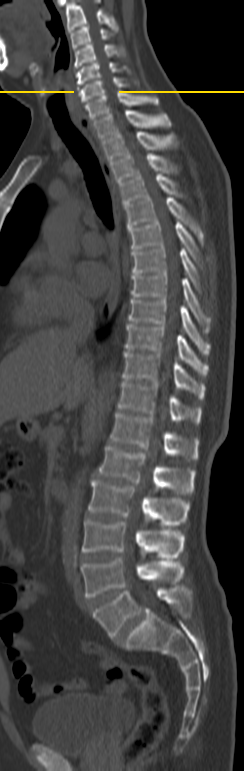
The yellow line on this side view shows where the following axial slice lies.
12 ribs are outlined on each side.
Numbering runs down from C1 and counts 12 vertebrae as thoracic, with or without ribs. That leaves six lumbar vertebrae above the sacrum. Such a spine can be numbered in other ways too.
Level: C6.
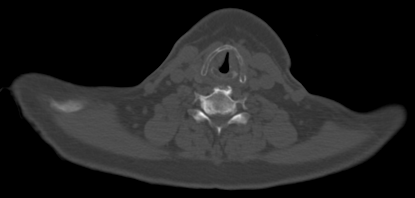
Axial CT, bone window.
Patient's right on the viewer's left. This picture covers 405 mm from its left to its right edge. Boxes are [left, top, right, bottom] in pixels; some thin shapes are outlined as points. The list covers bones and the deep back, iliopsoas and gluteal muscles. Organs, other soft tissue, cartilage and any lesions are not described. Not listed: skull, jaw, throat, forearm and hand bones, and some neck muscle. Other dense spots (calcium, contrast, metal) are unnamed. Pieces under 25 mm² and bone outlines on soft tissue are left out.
Labeled structures:
- C6: [194, 86, 247, 113]
- Part of C7: [188, 109, 209, 119] and [228, 112, 249, 122]
- Right clavicle: [52, 100, 83, 111]
- Left paraspinal muscles (part): [223, 128, 258, 156]
- Right paraspinal muscles (part): [177, 125, 209, 153]